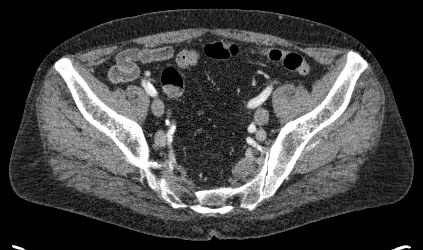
Axial CT, soft-tissue window.
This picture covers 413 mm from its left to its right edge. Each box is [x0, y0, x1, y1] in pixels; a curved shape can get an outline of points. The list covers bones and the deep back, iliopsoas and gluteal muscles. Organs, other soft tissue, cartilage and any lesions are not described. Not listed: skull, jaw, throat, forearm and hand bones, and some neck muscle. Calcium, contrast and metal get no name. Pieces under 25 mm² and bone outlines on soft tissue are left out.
The slice passes through the pelvis.
On this slice:
- Left ilium: outline 348,52 360,55 366,68 356,77 346,107 307,140 286,178 272,195 265,196 268,159 280,129 315,108 325,98 341,76
- Right ilium: outline 60,59 70,60 72,67 105,105 141,128 147,158 155,162 147,168 155,184 148,181 146,168 133,164 113,139 80,111 67,82 56,68
- Sacrum: outline 265,160 266,171 261,189 264,196 255,207 250,210 247,207 240,207 245,195 243,191 236,191 227,199 232,208 224,213 219,211 200,213 190,207 197,202 196,192 220,188 236,189 252,182 264,168 and [160, 182, 186, 207]
- Left gluteus maximus: [267, 160, 358, 213]
- Right gluteus maximus: outline 54,155 84,163 103,174 146,189 166,206 169,213 163,218 148,215 63,182 51,170 50,159
- Left gluteus medius: outline 368,89 375,89 380,95 378,128 372,142 360,150 339,154 309,170 301,170 311,149 331,132 350,122 361,110
- Right gluteus medius: outline 43,99 50,100 62,118 83,137 109,149 124,165 121,168 108,167 93,159 53,150 40,130 39,105
- Left gluteus minimus: outline 359,80 363,82 363,88 352,116 335,130 317,136 317,132 347,107
- Right gluteus minimus: outline 56,79 61,80 76,110 104,132 112,144 103,144 83,133 60,110 54,96
- Left iliopsoas: [271, 62, 344, 121]
- Right iliopsoas: [85, 74, 147, 119]